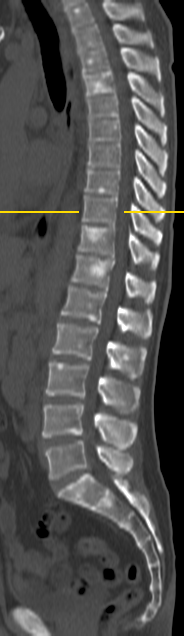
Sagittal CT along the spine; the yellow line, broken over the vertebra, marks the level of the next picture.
The slice is at T10.
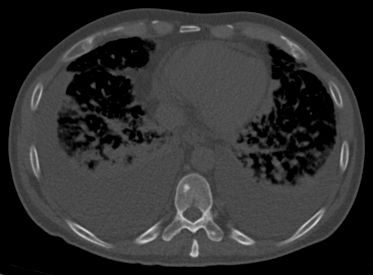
CT, axial slice, bone window.
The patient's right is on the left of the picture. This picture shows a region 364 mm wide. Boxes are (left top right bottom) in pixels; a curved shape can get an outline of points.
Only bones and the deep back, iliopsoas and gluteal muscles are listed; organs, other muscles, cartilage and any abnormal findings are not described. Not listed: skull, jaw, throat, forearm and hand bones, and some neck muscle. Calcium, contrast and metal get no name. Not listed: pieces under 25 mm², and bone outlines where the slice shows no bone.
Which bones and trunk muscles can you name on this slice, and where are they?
[{"structure": "part of T9", "location": "(190 240 198 256)"}, {"structure": "T10 vertebra", "location": "(162 174 222 240)"}, {"structure": "left 6th rib", "location": "(281 36 306 58)"}, {"structure": "left 7th rib", "location": "(330 83 342 108)"}, {"structure": "left 8th rib", "location": "(339 141 348 172)"}, {"structure": "left 9th rib", "location": "outline 323,209 320,219 308,231 291,242 276,245 288,240 299,227"}, {"structure": "left 10th rib", "location": "(229 229 254 243)"}, {"structure": "right 6th rib", "location": "(62 38 94 60)"}, {"structure": "right 7th rib", "location": "(32 84 41 111)"}, {"structure": "right 8th rib", "location": "(30 146 40 180)"}, {"structure": "right 9th rib", "location": "outline 67,221 83,227 99,240 112,246 107,248 90,242 79,235"}, {"structure": "right 10th rib", "location": "(136 221 161 242)"}, {"structure": "sternum", "location": "(180 25 199 32)"}, {"structure": "left deep back muscles", "location": "(199 235 241 255)"}, {"structure": "right deep back muscles", "location": "(149 233 189 252)"}]